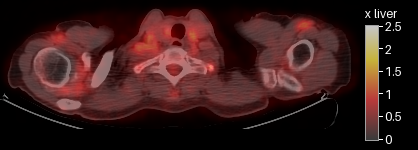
PET/CT with FDG, axial view; fused image.
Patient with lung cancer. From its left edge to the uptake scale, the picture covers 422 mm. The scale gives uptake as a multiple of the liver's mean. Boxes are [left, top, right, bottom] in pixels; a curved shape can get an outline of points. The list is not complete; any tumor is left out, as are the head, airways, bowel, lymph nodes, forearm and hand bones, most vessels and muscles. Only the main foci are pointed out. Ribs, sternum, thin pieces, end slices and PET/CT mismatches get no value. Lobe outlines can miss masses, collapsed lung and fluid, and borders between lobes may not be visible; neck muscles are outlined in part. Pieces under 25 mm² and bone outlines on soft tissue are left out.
Lower neck and top of the chest.
| Structure | Location | Uptake |
|---|---|---|
| left thyroid lobe | [183, 21, 191, 35] | - |
| right thyroid lobe | [164, 22, 174, 37] | - |
| left deep back muscles | [180, 76, 201, 95] | mean uptake 0.4 times the liver's |
| right deep back muscles | [146, 76, 168, 95] | mean uptake 0.3 times the liver's |
| left clavicle | [264, 70, 276, 85] | - |
| right clavicle | [87, 55, 110, 88] | - |
| left humerus | [288, 39, 314, 71] | mean uptake 0.2 times the liver's |
| right humerus | [35, 48, 71, 87] | mean uptake 0.2 times the liver's |
| left scapula | [277, 67, 300, 89] | - |
| right scapula | [56, 98, 79, 108] and [69, 75, 77, 80] and [84, 57, 88, 65] | - |
| vertebrae (parts of two levels) | [164, 48, 185, 55] and outline 165,57 182,57 187,64 204,66 206,71 203,74 188,72 175,83 159,72 143,71 145,67 158,65 | - |
| right rib | [134, 57, 156, 72] | - |
| left rib | [197, 60, 211, 68] | - |